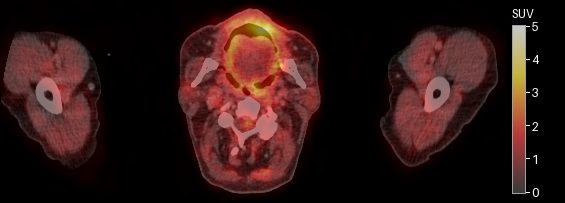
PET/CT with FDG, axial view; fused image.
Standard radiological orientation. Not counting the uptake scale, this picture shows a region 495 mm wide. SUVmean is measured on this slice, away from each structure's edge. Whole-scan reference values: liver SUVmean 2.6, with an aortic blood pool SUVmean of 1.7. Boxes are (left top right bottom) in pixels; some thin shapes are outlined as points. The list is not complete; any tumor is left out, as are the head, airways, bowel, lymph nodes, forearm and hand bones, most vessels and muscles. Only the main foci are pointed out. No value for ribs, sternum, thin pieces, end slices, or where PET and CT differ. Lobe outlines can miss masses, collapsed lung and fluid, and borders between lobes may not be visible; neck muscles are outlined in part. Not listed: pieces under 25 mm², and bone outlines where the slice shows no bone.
Level of the upper cervical spine.
Left humerus, (424 76 448 112), SUVmean about 0.6. Right humerus, (36 77 61 114), SUVmean about 0.5. Cervical vertebrae (parts of two levels), (238 97 258 116) and (221 103 228 108) and (269 108 277 119) and (218 112 231 127) and outline 262,115 274,120 277,126 274,133 268,139 264,139 258,131 255,131 244,138 241,148 238,135 233,128 241,134 255,131, SUVmean about 0.9.
Focal uptake at the level of the upper neck, over 4 cm in front of the spine, at (252 25 271 35): peak SUV 4.3 in this picture.